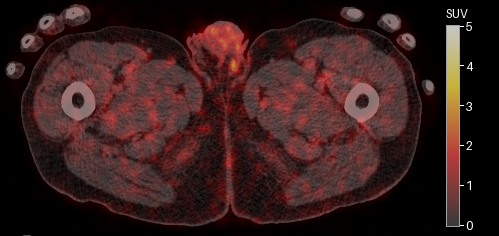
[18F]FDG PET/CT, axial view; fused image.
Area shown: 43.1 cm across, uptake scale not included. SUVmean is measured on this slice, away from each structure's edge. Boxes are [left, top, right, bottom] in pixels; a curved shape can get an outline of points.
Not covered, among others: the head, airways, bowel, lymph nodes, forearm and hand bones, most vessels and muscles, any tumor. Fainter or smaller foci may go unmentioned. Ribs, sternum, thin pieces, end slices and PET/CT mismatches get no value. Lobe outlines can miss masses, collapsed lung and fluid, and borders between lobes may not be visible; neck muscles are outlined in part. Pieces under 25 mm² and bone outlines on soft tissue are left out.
Level of the upper thighs, below the pelvic bones.
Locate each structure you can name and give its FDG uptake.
Outlined structures:
- Left gluteus maximus: [297, 136, 374, 196]; SUVmean 0.5
- Right gluteus maximus: [69, 139, 166, 202]; SUVmean 0.5
- Left femur: [344, 83, 378, 121]; SUVmean 0.5
- Right femur: [61, 81, 95, 120]; SUVmean 0.4